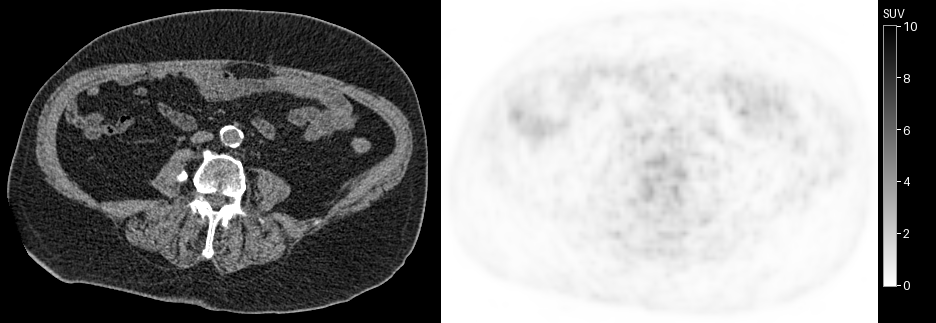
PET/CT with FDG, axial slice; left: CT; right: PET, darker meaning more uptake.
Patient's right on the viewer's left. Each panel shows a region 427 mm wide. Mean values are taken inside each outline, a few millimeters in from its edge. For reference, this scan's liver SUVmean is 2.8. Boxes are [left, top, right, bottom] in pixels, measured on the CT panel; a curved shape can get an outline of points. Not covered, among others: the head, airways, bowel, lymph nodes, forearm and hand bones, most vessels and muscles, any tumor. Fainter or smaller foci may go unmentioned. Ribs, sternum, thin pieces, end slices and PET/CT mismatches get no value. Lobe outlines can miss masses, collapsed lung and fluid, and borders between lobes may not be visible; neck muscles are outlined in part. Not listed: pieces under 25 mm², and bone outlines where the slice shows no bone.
The slice passes through the abdomen.
Aorta, [220, 126, 242, 145], SUVmean 1.6, below the liver. Inferior vena cava: [191, 131, 213, 142]. The left deep back muscles are at [217, 221, 287, 270], SUVmean 0.9. Right deep back muscles, [129, 214, 203, 263], SUVmean 0.8. Left psoas [257, 171, 287, 208]: SUVmean 0.7. The right psoas is at [157, 152, 187, 196], SUVmean 0.7. The vertebrae (parts of two levels) are at [194, 151, 245, 257] and [177, 172, 187, 180] and [191, 201, 199, 213], SUVmean 2.0.